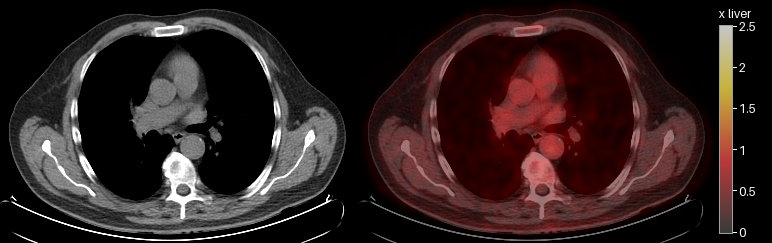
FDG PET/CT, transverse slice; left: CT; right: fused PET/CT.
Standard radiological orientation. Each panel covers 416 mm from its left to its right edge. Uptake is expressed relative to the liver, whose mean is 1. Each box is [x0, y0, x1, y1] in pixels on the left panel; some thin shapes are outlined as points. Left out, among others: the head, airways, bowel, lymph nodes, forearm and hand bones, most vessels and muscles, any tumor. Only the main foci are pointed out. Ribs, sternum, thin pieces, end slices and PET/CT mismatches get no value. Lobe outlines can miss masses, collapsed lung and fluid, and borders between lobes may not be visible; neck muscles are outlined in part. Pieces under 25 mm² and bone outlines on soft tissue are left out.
Chest.
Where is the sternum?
At [154, 25, 183, 36].
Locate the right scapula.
Outline 46,140 50,144 50,152 66,175 75,183 89,188 94,194 90,193 84,187 73,183 61,172 55,160 42,148.
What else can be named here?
Left upper lobe: [178, 30, 273, 147]; mean uptake 0.2 times the liver's
Right upper lobe: [78, 37, 174, 160]; mean uptake 0.2 times the liver's
Pulmonary artery: [138, 103, 180, 130] and [213, 132, 220, 140]; mean uptake 0.7 times the liver's
Left deep back muscles: [187, 202, 215, 216]; mean uptake 0.3 times the liver's
Aorta: [180, 134, 205, 159] and [151, 79, 176, 101]; mean uptake 0.8 times the liver's
Right deep back muscles: [148, 202, 178, 218]; mean uptake 0.3 times the liver's
Right ribs: [81, 54, 94, 79] and [71, 100, 76, 117] and [73, 128, 80, 143] and [80, 156, 94, 180]
Right lower lobe: [89, 135, 173, 200]; mean uptake 0.3 times the liver's
Vertebrae (parts of two levels): [164, 154, 211, 204] and [181, 205, 184, 218]; mean uptake 0.6 times the liver's
Left lower lobe: [200, 133, 269, 193]; mean uptake 0.3 times the liver's
Left ribs: [253, 49, 270, 79] and [274, 102, 279, 117] and [272, 130, 280, 148] and outline 269,166 270,170 258,189 249,196 242,197 248,193 248,187
Main pulmonary artery: [173, 56, 196, 99]; mean uptake 0.7 times the liver's
Left scapula: outline 310,131 312,131 314,139 305,148 297,165 287,175 276,179 265,192 261,193 273,179 285,175 296,164 302,153 306,135